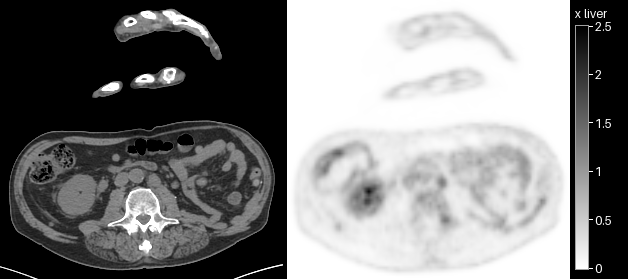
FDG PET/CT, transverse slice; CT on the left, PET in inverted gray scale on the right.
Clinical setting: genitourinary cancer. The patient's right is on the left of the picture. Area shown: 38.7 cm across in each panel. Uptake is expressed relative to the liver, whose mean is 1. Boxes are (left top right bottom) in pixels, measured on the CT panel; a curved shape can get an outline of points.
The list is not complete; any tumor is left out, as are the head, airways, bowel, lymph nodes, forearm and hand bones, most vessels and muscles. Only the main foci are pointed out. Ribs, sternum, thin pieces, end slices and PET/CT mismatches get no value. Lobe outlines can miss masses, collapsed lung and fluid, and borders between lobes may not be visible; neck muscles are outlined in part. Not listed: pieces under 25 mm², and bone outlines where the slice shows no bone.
The slice passes through the abdomen.
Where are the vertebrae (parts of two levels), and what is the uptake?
At (110 188 178 232) and (132 225 136 231) and (150 227 155 231) and (140 241 151 249); mean uptake 0.7 times the liver's.
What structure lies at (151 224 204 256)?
Left deep back muscles, mean uptake 0.2 times the liver's.
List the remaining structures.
Right psoas: (104 190 122 220); mean uptake 0.2 times the liver's
Left psoas: (156 187 179 215); mean uptake 0.2 times the liver's
Inferior vena cava: (115 173 127 186); mean uptake 0.8 times the liver's
Right kidney: (57 175 94 214); mean uptake 1.2 times the liver's
Aorta: (128 168 143 183); mean uptake 0.7 times the liver's
Right deep back muscles: (89 229 140 260); mean uptake 0.2 times the liver's
On PET there is increased uptake at (79 189 83 193), in or next to the right kidney (peak uptake 2.4 times the liver's mean).